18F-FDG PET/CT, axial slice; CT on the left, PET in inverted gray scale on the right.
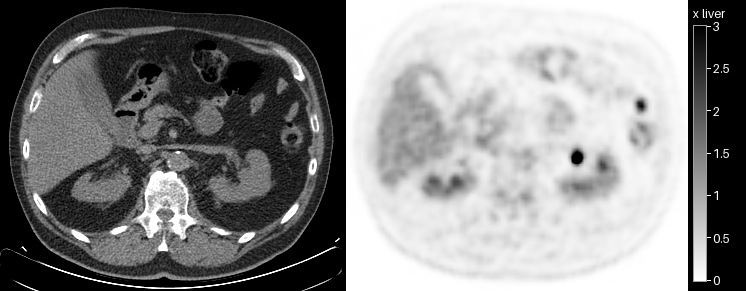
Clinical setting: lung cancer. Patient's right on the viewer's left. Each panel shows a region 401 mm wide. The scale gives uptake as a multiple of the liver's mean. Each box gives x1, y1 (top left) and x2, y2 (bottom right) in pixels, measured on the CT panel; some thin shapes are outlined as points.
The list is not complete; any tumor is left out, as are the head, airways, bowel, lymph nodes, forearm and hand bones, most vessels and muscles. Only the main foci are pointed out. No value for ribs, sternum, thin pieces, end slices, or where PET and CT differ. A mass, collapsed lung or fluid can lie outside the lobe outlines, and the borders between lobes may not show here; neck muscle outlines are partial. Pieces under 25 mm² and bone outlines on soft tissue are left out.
Abdominal level.
Structures:
Gallbladder: x1=78 y1=73 x2=111 y2=125; about 0.4 x liver
Left kidney: x1=208 y1=150 x2=270 y2=201; about 1.2 x liver
Right kidney: x1=73 y1=173 x2=130 y2=201; about 1.4 x liver
Liver: x1=30 y1=50 x2=113 y2=192; mean uptake on this slice 1.1 times the whole liver's mean
Pancreas: x1=143 y1=104 x2=180 y2=123; about 0.6 x liver
Stomach with its contents: x1=122 y1=64 x2=168 y2=108; about 0.4 x liver
Aorta: x1=166 y1=151 x2=188 y2=171; about 0.8 x liver
IVC: x1=138 y1=145 x2=155 y2=153
Portal or splenic vein: x1=138 y1=120 x2=161 y2=139; about 1.0 x liver
Left paraspinal muscles: x1=170 y1=228 x2=231 y2=263; about 0.3 x liver
Right paraspinal muscles: x1=95 y1=229 x2=156 y2=262; about 0.3 x liver
Right psoas muscle: x1=137 y1=200 x2=140 y2=208
Vertebrae (parts of two levels): x1=134 y1=174 x2=196 y2=238 and x1=153 y1=224 x2=157 y2=232 and x1=159 y1=240 x2=166 y2=250; about 0.7 x liver
Right ribs: x1=30 y1=92 x2=40 y2=111 and x1=24 y1=140 x2=28 y2=158 and x1=33 y1=193 x2=46 y2=213 and x1=110 y1=227 x2=125 y2=233 and x1=71 y1=229 x2=88 y2=241
Left ribs: x1=311 y1=115 x2=318 y2=131 and x1=309 y1=159 x2=316 y2=175 and x1=282 y1=204 x2=297 y2=223 and x1=212 y1=228 x2=230 y2=234 and x1=238 y1=232 x2=254 y2=242
On PET there is increased uptake at x1=225 y1=150 x2=236 y2=164 and x1=254 y1=163 x2=259 y2=168, in or next to the left kidney (highest among them: peak above the display maximum of 3 x liver). Increased uptake in or close to the right kidney lies at x1=107 y1=179 x2=112 y2=185; up to 2.2 x liver.
There is increased uptake outside the named organs at x1=291 y1=101 x2=298 y2=109 (up to 2.9 x liver).